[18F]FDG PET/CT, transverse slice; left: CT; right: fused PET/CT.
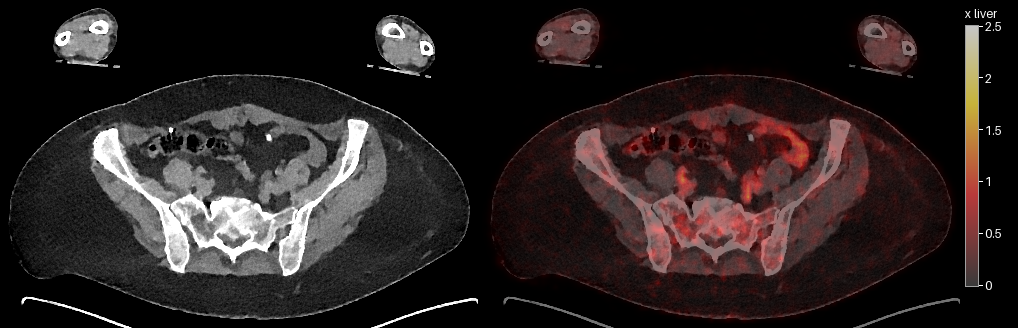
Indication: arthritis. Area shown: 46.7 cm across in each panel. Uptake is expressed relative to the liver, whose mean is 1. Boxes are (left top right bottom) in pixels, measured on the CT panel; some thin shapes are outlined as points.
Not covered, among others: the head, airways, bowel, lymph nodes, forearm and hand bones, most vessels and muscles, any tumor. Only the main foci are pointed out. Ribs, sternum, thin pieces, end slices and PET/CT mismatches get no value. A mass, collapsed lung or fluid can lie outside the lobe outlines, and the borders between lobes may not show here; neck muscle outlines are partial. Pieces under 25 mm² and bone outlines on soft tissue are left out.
Pelvic level.
| Structure | Location | Uptake |
|---|---|---|
| left iliac artery | (276 168 281 175) | - |
| right iliac artery | (194 171 199 180) | - |
| left iliac vein | (268 181 283 195) | - |
| right iliac vein | (194 179 209 193) | - |
| left deep back muscles | (239 253 275 274) | mean uptake 0.2 times the liver's |
| right deep back muscles | (191 250 226 272) | mean uptake 0.2 times the liver's |
| left gluteus maximus | outline 350,224 355,226 340,244 308,263 307,253 313,245 | mean uptake 0.2 times the liver's |
| right gluteus maximus | (131 227 159 255) | - |
| left gluteus medius | outline 371,145 375,145 383,156 384,180 380,190 326,234 308,240 308,230 317,208 361,175 | mean uptake 0.2 times the liver's |
| right gluteus medius | outline 97,168 112,174 156,214 162,228 161,240 151,240 130,214 114,203 97,181 | mean uptake 0.1 times the liver's |
| left iliopsoas | outline 344,142 346,152 340,172 315,195 299,201 298,189 280,186 280,173 296,159 304,162 309,173 304,186 312,184 333,164 | mean uptake 0.2 times the liver's |
| right iliopsoas | (130 159 193 200) | mean uptake 0.1 times the liver's |
| left ilium | outline 349,118 366,121 359,159 353,172 311,210 299,268 293,274 284,275 278,260 281,241 291,232 298,209 317,198 337,177 349,142 | mean uptake 0.3 times the liver's |
| right ilium | outline 112,126 118,127 119,148 133,179 163,203 170,204 187,236 188,260 182,274 169,266 159,210 97,157 94,148 97,135 | mean uptake 0.4 times the liver's |
| sacrum | (172 196 296 263) | mean uptake 0.5 times the liver's |
| vertebra | (220 198 237 203) | - |